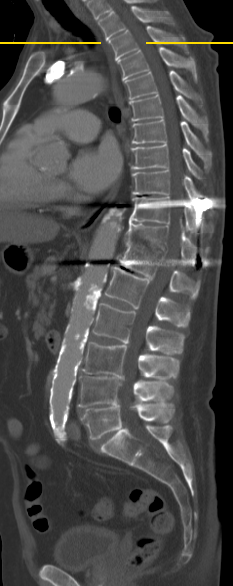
Sagittal CT along the spine; the yellow line, broken over the vertebra, marks the level of the next picture.
The slice is at T3.
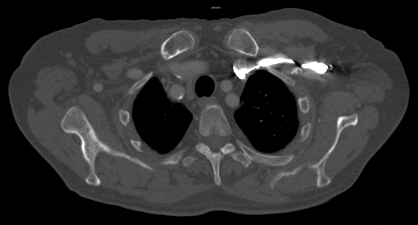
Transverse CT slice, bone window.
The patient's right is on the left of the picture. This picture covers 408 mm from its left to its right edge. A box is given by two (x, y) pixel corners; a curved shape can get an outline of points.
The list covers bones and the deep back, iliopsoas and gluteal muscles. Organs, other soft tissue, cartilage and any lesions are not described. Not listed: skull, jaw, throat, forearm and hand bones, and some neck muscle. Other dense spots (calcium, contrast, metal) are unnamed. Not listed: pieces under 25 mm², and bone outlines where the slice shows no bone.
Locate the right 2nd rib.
At (120, 110)-(128, 124).
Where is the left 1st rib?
At (266, 65)-(294, 84).
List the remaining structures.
Right clavicle: (160, 30)-(193, 58)
Left clavicle: (228, 29)-(259, 55)
Left scapula: outline (352, 114) (357, 115) (357, 123) (341, 131) (325, 162) (328, 183) (318, 186) (315, 172) (303, 165) (294, 166) (293, 176) (278, 177) (281, 172) (289, 171) (299, 156) (314, 164) (331, 146) (337, 118)
Right 4th rib: (161, 155)-(181, 164)
Right scapula: outline (72, 107) (84, 113) (113, 151) (133, 160) (127, 165) (117, 164) (111, 154) (100, 152) (94, 161) (95, 173) (100, 180) (97, 185) (86, 181) (89, 167) (81, 153) (80, 139) (61, 127) (65, 113)
Left 2nd rib: (298, 98)-(308, 112)
Right deep back muscles: (181, 159)-(211, 182)
Left 3rd rib: (301, 124)-(310, 140)
Left deep back muscles: (221, 160)-(247, 180)
Left 4th rib: outline (237, 140) (260, 155) (293, 157) (285, 164) (264, 163) (252, 159) (243, 152)
Right 3rd rib: (131, 141)-(140, 150)
Part of T4: (221, 144)-(250, 166) and (183, 156)-(194, 164) and (197, 144)-(210, 150)
T3 vertebra: (200, 105)-(231, 135) and (197, 148)-(225, 184)
Right 1st rib: (129, 71)-(151, 93)